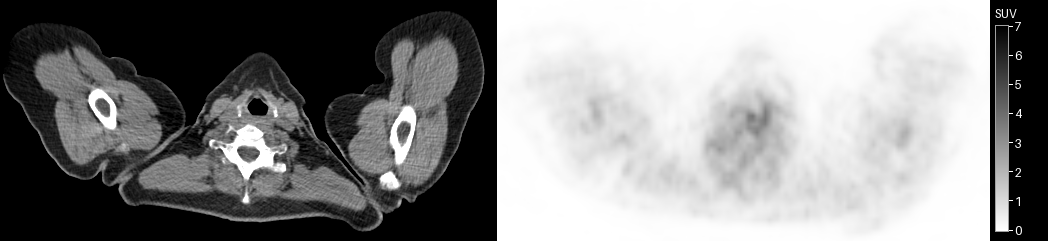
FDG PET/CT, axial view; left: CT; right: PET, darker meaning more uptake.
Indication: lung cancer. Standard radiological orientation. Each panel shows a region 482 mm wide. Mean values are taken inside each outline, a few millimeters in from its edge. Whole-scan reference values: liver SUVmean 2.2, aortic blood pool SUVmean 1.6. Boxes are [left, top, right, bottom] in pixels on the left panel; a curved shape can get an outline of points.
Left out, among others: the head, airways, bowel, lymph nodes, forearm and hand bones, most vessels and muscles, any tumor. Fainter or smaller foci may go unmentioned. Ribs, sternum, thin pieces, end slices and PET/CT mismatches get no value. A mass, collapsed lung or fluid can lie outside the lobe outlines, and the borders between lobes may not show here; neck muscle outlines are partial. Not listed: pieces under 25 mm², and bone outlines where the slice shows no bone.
Level of the thoracic inlet.
[{"structure": "left deep back muscles", "location": "[252, 171, 279, 194]", "uptake": "SUVmean 1.3"}, {"structure": "right deep back muscles", "location": "[214, 163, 239, 191]", "uptake": "SUVmean 1.8"}, {"structure": "left humerus", "location": "[390, 105, 415, 167] and [388, 173, 396, 180]", "uptake": "SUVmean 1.5"}, {"structure": "right humerus", "location": "[89, 88, 116, 130]", "uptake": "SUVmean 1.4"}, {"structure": "left scapula", "location": "[381, 174, 398, 189]"}, {"structure": "vertebrae (parts of three levels)", "location": "[235, 125, 262, 137] and outline 237,137 248,143 262,140 268,148 280,145 287,148 283,153 275,153 267,164 254,168 246,179 237,163 232,162 222,148 209,144 211,140 233,143 and [272, 163, 285, 171]"}]
There is a focus of increased uptake in the lower neck, near the midline, next to the spine (peak SUV 3.7 in this picture), at [250, 107, 271, 131].